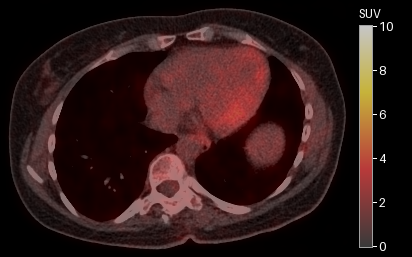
PET/CT with FDG, axial view; PET fused with CT.
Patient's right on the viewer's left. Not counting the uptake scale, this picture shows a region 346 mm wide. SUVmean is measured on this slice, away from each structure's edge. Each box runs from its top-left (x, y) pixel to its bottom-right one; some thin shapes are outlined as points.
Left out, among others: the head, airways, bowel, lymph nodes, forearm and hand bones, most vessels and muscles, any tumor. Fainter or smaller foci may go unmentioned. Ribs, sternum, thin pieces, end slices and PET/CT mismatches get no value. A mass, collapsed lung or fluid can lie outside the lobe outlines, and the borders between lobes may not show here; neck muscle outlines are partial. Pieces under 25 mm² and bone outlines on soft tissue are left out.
Level of the lung bases and upper abdomen.
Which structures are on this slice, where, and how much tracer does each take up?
[{"structure": "left lower lobe", "location": "(197, 99) to (304, 204)", "uptake": "SUVmean 0.7"}, {"structure": "right lower lobe", "location": "(54, 113) to (176, 219)", "uptake": "SUVmean 0.6"}, {"structure": "right middle lobe", "location": "(60, 51) to (164, 118)", "uptake": "SUVmean 0.6"}, {"structure": "left upper lobe", "location": "(260, 57) to (299, 109)", "uptake": "SUVmean 0.6"}, {"structure": "spleen", "location": "(248, 125) to (282, 162)", "uptake": "SUVmean 1.7"}, {"structure": "myocardium", "location": "outline (240, 48) (253, 48) (267, 60) (267, 89) (247, 121) (228, 132) (217, 132) (200, 112) (199, 97) (223, 60)", "uptake": "SUVmean 2.2"}, {"structure": "right atrium", "location": "(146, 80) to (191, 122)", "uptake": "SUVmean 1.4"}, {"structure": "left ventricle", "location": "(206, 54) to (262, 121)", "uptake": "SUVmean 2.4"}, {"structure": "right ventricle", "location": "(162, 46) to (238, 99)", "uptake": "SUVmean 1.5"}, {"structure": "aorta", "location": "(175, 134) to (201, 158)", "uptake": "SUVmean 1.4"}, {"structure": "inferior vena cava", "location": "(151, 114) to (178, 133)"}, {"structure": "left deep back muscles", "location": "(179, 208) to (224, 227)", "uptake": "SUVmean 0.9"}, {"structure": "right deep back muscles", "location": "(131, 207) to (161, 227)", "uptake": "SUVmean 0.8"}, {"structure": "right scapula", "location": "(28, 167) to (41, 181)"}, {"structure": "sternum", "location": "(168, 30) to (196, 44)"}, {"structure": "vertebrae (parts of two levels)", "location": "(149, 154) to (178, 187) and outline (179, 160) (184, 165) (188, 177) (188, 189) (201, 199) (199, 209) (187, 206) (186, 197) (180, 197) (178, 194) (175, 196) (180, 190) (179, 180) (175, 179) (180, 172) (177, 164) and (140, 190) to (181, 215)", "uptake": "SUVmean 1.9"}, {"structure": "right ribs", "location": "(95, 53) to (113, 65) and (52, 102) to (62, 121) and (49, 134) to (54, 150) and (49, 162) to (56, 178) and (60, 193) to (74, 213) and (114, 198) to (140, 222)"}, {"structure": "left ribs", "location": "(251, 40) to (261, 47) and (291, 70) to (304, 87) and (306, 103) to (311, 118) and (302, 125) to (310, 139) and (294, 151) to (302, 165) and (271, 176) to (290, 196) and outline (189, 178) (195, 180) (217, 199) (250, 210) (234, 213) (222, 209) (207, 197) (200, 196) (190, 185)"}]